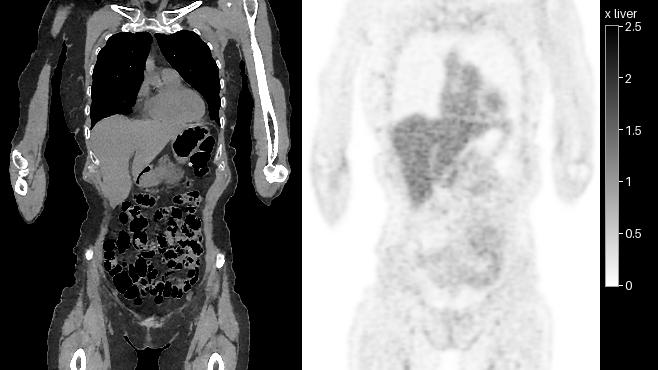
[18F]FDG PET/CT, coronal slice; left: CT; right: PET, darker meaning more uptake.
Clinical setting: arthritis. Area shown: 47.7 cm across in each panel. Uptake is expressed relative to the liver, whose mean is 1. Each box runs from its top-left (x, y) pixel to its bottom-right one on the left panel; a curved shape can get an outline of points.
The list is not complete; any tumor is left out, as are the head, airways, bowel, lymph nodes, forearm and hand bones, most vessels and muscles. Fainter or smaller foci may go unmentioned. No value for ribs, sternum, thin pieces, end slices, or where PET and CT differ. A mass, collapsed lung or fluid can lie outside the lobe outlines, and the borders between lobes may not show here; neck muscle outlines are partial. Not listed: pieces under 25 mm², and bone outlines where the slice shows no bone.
The plane lies in the front part of the trunk.
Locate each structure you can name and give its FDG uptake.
On this slice:
- Liver: (91, 115) to (183, 206); mean uptake on this slice 1.0 times the whole liver's mean
- Right middle lobe: (90, 81) to (139, 123); mean uptake 0.1 times the liver's
- Left upper lobe: (154, 29) to (219, 121); mean uptake 0.1 times the liver's
- Right upper lobe: (92, 31) to (151, 83); mean uptake 0.1 times the liver's
- Pancreas: (159, 156) to (167, 164)
- Stomach: (172, 124) to (208, 163) and (138, 160) to (183, 185); mean uptake 0.3 times the liver's
- Myocardium: outline (180, 87) (191, 87) (201, 95) (205, 110) (199, 120) (185, 120) (173, 108) (172, 95); mean uptake 0.5 times the liver's
- Right atrium: (136, 80) to (149, 105); mean uptake 0.6 times the liver's
- Left ventricle: (180, 92) to (201, 118); mean uptake 0.7 times the liver's
- Right ventricle: (147, 79) to (184, 121); mean uptake 0.8 times the liver's
- Aorta: (144, 57) to (157, 81)
- Pulmonary artery: (161, 67) to (179, 79); mean uptake 0.8 times the liver's
- Left iliopsoas: (207, 275) to (212, 291)
- Right iliopsoas: (93, 274) to (97, 289)
- Left ilium: (217, 254) to (223, 266)
- Right ilium: (85, 249) to (91, 259)
- Left clavicle: outline (196, 0) (201, 1) (194, 8) (178, 16) (169, 24) (163, 23) (162, 12) (164, 10) (180, 9); mean uptake 0.5 times the liver's
- Right clavicle: (112, 4) to (139, 20); mean uptake 0.3 times the liver's
- Left femur: (207, 351) to (223, 369); mean uptake 0.2 times the liver's
- Right femur: (70, 347) to (85, 369); mean uptake 0.2 times the liver's
- Left humerus: outline (244, 0) (257, 1) (254, 17) (254, 35) (262, 56) (267, 90) (274, 118) (277, 122) (277, 153) (273, 160) (276, 173) (274, 175) (266, 175) (264, 173) (264, 167) (268, 163) (266, 122) (264, 121) (263, 106) (261, 105) (252, 39) (250, 38) (249, 21) (245, 13); mean uptake 0.2 times the liver's
- Right humerus: (12, 149) to (26, 169); mean uptake 0.1 times the liver's
- Sternum: (134, 19) to (166, 31)
- Right ribs: (121, 22) to (130, 30) and (105, 34) to (110, 39) and (95, 47) to (100, 53) and (89, 65) to (93, 74) and (87, 86) to (89, 94) and (85, 106) to (88, 114) and (84, 127) to (88, 138) and (90, 151) to (97, 161)
- Left ribs: (171, 21) to (181, 31) and (192, 29) to (199, 34) and (208, 42) to (212, 49) and (216, 61) to (220, 68) and (220, 80) to (222, 86) and (221, 97) to (224, 105) and (220, 117) to (224, 126) and (216, 144) to (221, 158) and (220, 162) to (224, 169)